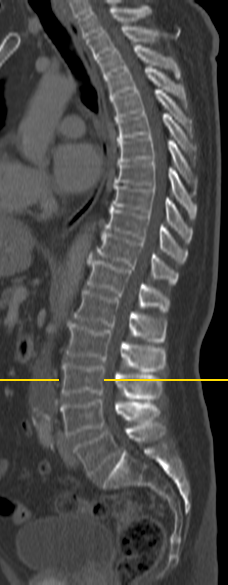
The yellow line on this side view shows where the following axial slice lies.
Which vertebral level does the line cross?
The line runs through the body of L3.
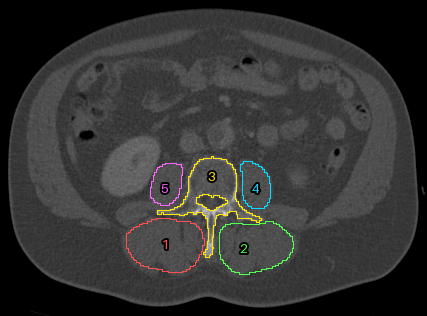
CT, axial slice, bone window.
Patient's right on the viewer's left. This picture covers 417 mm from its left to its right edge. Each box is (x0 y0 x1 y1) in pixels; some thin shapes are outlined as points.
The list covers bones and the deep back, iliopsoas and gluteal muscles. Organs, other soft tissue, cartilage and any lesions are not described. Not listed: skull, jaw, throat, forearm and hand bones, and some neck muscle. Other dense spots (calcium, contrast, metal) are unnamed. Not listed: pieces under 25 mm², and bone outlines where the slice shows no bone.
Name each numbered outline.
1: right deep back muscles
2: left deep back muscles
3: L3 vertebra
4: left psoas
5: right psoas